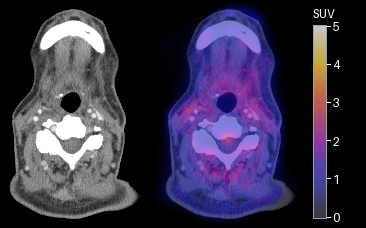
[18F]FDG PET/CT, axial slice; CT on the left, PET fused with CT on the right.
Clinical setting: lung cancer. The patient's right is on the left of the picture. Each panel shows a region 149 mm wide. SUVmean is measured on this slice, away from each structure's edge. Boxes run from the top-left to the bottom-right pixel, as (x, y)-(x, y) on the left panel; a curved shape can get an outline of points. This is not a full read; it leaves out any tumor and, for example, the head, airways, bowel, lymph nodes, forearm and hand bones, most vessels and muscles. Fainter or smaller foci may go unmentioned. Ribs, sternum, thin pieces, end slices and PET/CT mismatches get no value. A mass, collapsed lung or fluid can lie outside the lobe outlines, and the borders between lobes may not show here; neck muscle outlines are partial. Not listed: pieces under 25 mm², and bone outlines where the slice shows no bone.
Level of the middle cervical spine.
Right deep back muscles (part): (44, 176)-(51, 182). The cervical vertebrae (parts of two levels) are at (58, 116)-(83, 136) and (43, 120)-(51, 125) and (57, 128)-(66, 138) and outline (44, 130) (48, 130) (67, 154) (77, 153) (92, 136) (102, 139) (99, 147) (84, 150) (71, 170) (57, 153) (40, 152) (37, 137), SUVmean 1.1.